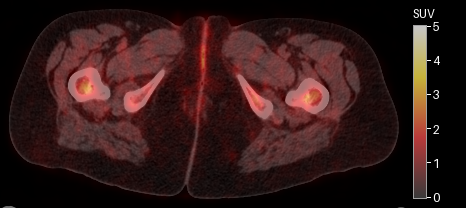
18F-FDG PET/CT, axial slice; fused image.
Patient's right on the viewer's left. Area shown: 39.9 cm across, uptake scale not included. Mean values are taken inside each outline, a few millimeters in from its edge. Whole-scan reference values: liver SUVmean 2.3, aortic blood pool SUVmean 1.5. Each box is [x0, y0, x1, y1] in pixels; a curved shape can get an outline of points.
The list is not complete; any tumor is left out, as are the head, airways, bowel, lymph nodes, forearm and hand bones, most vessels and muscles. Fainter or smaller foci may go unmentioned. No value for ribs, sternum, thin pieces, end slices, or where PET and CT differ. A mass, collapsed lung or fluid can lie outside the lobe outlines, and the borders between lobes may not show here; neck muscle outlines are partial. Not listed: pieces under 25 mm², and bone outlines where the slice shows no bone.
The slice passes through the pelvis.
Left gluteus maximus [243, 124, 330, 171]: SUVmean about 0.5. Right gluteus maximus, [58, 112, 144, 158], SUVmean about 0.5. The left inferior pubic (ischiopubic) ramus and ischium are at outline 237,75 241,75 257,95 270,101 271,112 268,117 255,114, SUVmean about 1.6. Right inferior pubic (ischiopubic) ramus and ischium outline 162,70 164,75 145,103 136,111 128,111 123,100 126,93 144,87: SUVmean about 1.5. Left femur [286, 78, 328, 113]: SUVmean about 1.6. Right femur [68, 67, 109, 101]: SUVmean about 1.6.